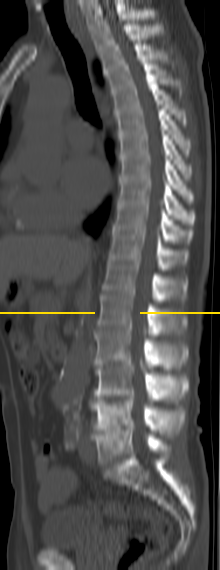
Sagittal CT along the spine; the yellow line, broken over the vertebra, marks the level of the next picture.
The line crosses the L1 vertebral body.
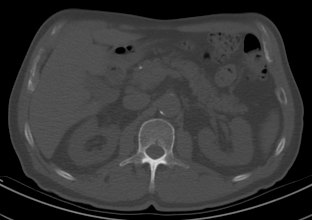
CT, axial slice, bone window.
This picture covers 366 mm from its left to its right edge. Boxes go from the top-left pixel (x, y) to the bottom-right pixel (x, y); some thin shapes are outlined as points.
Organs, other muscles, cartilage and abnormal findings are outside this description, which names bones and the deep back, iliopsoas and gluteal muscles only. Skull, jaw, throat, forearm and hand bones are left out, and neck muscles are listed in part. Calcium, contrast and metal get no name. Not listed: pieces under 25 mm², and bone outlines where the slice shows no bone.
| Structure | Location |
|---|---|
| L1 vertebra | outline (152, 119) (161, 119) (171, 125) (171, 153) (183, 165) (159, 162) (153, 171) (151, 189) (152, 170) (149, 162) (120, 163) (138, 152) (141, 126) |
| left 9th rib | (277, 88) to (286, 104) |
| left 10th rib | (275, 138) to (284, 155) |
| left 11th rib | (232, 174) to (249, 181) |
| right 9th rib | (28, 78) to (34, 91) |
| right 10th rib | (25, 124) to (32, 146) |
| right 11th rib | (56, 170) to (73, 180) |
| left deep back muscles | (157, 168) to (223, 200) |
| right deep back muscles | (84, 168) to (148, 198) |
| left psoas | (178, 131) to (189, 156) |
| right psoas | (120, 125) to (133, 153) |